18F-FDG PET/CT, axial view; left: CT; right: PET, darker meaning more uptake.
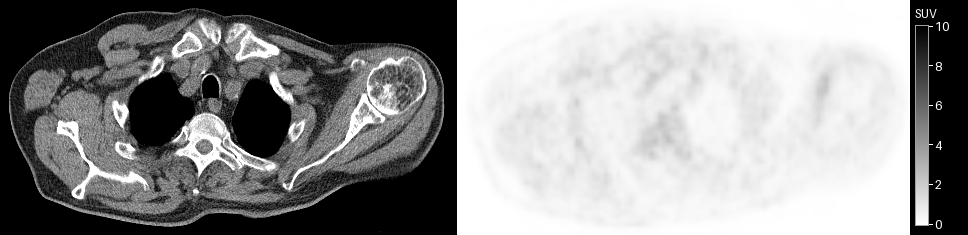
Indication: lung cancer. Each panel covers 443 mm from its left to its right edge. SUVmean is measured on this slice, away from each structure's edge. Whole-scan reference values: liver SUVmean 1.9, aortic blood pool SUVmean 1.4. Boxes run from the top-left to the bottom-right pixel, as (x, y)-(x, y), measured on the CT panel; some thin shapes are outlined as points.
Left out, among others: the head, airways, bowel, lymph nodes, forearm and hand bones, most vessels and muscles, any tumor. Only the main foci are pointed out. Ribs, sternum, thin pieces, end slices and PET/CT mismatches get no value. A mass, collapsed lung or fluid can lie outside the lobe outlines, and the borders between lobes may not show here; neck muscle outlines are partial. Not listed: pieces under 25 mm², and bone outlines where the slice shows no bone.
Lower neck and top of the chest.
Structures:
- Left upper lobe: (232, 81)-(288, 155); SUVmean 0.3, well below the liver
- Right upper lobe: (129, 75)-(193, 145); SUVmean 0.5, well below the liver
- Left deep back muscles: (205, 163)-(239, 191); SUVmean 0.7
- Right deep back muscles: (162, 158)-(194, 191); SUVmean 0.6
- Left clavicle: (236, 29)-(280, 59); SUVmean 1.0
- Right clavicle: (168, 30)-(201, 57); SUVmean 1.2
- Left humerus: (366, 57)-(425, 114); SUVmean 0.6
- Left scapula: outline (363, 93) (385, 116) (384, 120) (366, 124) (342, 148) (321, 163) (300, 172) (291, 188) (285, 188) (283, 184) (287, 187) (297, 170) (320, 160) (343, 140) (350, 113); SUVmean 1.0
- Right scapula: outline (63, 120) (78, 124) (84, 153) (101, 170) (125, 177) (131, 171) (145, 181) (145, 187) (139, 181) (122, 182) (97, 175) (88, 182) (83, 196) (76, 197) (73, 190) (88, 174) (88, 167) (74, 142) (57, 132) (57, 126); SUVmean 0.9
- Sternum: (198, 21)-(220, 42) and (227, 25)-(246, 41)
- Vertebrae (parts of two levels): (189, 113)-(225, 134) and outline (192, 130) (219, 138) (219, 145) (239, 161) (241, 168) (232, 169) (224, 160) (214, 159) (199, 172) (199, 167) (188, 155) (172, 154) (188, 145); SUVmean 1.5
- Right ribs: (140, 58)-(162, 82) and (114, 103)-(128, 126) and (174, 129)-(186, 141) and (115, 143)-(136, 159)
- Left ribs: (271, 75)-(291, 103) and (288, 121)-(304, 140) and outline (227, 132) (234, 145) (249, 155) (270, 161) (274, 164) (273, 168) (260, 169) (245, 163) (224, 144) (223, 138)